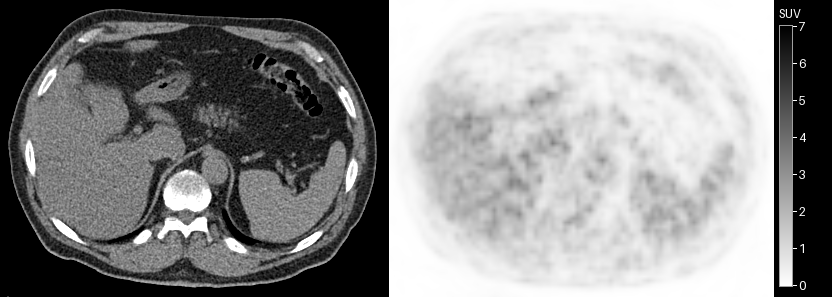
18F-FDG PET/CT, axial slice; left: CT; right: PET, darker meaning more uptake.
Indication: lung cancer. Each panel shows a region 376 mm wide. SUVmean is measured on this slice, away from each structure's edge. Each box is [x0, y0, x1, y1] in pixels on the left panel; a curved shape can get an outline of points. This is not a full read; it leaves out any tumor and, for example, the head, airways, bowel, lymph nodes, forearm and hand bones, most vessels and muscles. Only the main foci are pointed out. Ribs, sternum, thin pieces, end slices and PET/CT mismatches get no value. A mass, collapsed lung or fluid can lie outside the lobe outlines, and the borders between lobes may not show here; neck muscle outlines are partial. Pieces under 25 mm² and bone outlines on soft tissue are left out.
The slice passes through the abdomen.
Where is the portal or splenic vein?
At [286, 173, 296, 191] and [133, 124, 142, 134].
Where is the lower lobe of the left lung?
At [224, 212, 254, 243].
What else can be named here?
Right ribs: [38, 72, 54, 95] and [26, 141, 34, 175] and [53, 221, 85, 243] and [134, 230, 151, 243]
Left paraspinal muscles: [190, 235, 249, 272]; mean SUV 0.9
IVC: [149, 148, 171, 160]
Vertebra: [164, 185, 209, 211] and [158, 221, 211, 240]
Liver: [33, 62, 185, 238] and [121, 39, 159, 55]; mean SUV 2.0
Pancreas: [200, 107, 226, 124]
Aorta: [201, 156, 228, 184]; mean SUV 1.6
Right paraspinal muscles: [116, 233, 180, 268]; mean SUV 1.0
Spleen: [238, 141, 345, 241]; mean SUV 1.8
Stomach with its contents: [143, 68, 194, 101]; mean SUV 1.3
Gallbladder: [78, 98, 85, 104]
Left ribs: [340, 90, 354, 117] and [346, 161, 356, 192] and [290, 232, 320, 252] and [224, 238, 245, 252]